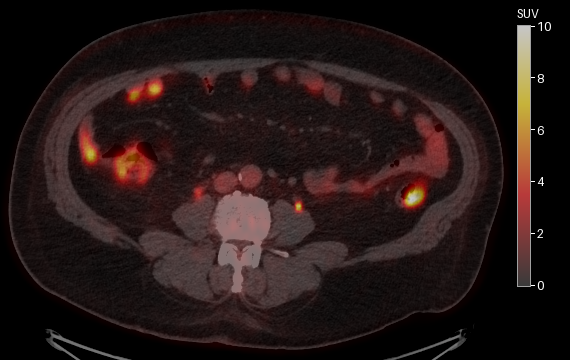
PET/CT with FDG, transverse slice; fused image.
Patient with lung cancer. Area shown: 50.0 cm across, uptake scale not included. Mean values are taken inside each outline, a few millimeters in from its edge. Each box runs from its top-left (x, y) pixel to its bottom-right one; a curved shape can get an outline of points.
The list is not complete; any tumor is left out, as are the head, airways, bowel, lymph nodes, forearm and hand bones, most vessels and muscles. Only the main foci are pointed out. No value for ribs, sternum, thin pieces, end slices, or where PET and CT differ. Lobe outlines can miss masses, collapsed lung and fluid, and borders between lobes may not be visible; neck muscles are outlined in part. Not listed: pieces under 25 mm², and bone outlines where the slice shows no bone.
The slice passes through the abdomen.
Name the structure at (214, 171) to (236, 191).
Inferior vena cava, SUVmean about 1.8.
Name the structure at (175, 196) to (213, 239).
Right psoas, SUVmean about 0.7.
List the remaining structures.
Right deep back muscles: (157, 253) to (229, 299); SUVmean about 0.5
Aorta: (238, 165) to (262, 187); SUVmean about 1.8
Vertebrae (parts of two levels): (217, 197) to (269, 266) and (218, 244) to (235, 263) and outline (230, 251) (235, 254) (239, 262) (244, 253) (249, 252) (251, 255) (252, 262) (240, 266) (241, 281) (238, 291) (232, 289) (235, 268) (225, 260) and (275, 251) to (287, 256)
Left deep back muscles: (246, 257) to (315, 305); SUVmean about 0.5
Left psoas: (272, 202) to (310, 243); SUVmean about 0.4
There is increased uptake outside the named organs at (404, 185) to (424, 206), (146, 83) to (160, 95) and (129, 90) to (140, 100) (highest among them: peak over SUV 10, where the scale ends). Uptake is also increased at (116, 150) to (145, 179), (83, 137) to (96, 162) and (295, 202) to (301, 210) (highest among them: peak SUV 8.2 in this picture).